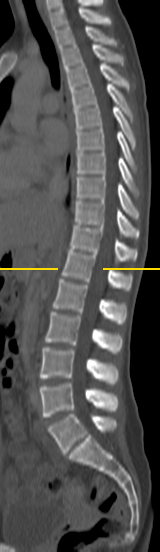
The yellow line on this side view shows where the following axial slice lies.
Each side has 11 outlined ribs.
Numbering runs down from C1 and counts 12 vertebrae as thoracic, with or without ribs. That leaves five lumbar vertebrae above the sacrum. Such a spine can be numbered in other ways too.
The line runs through the body of T12.
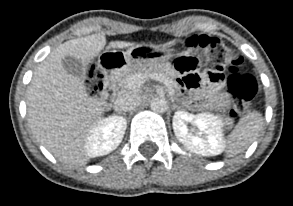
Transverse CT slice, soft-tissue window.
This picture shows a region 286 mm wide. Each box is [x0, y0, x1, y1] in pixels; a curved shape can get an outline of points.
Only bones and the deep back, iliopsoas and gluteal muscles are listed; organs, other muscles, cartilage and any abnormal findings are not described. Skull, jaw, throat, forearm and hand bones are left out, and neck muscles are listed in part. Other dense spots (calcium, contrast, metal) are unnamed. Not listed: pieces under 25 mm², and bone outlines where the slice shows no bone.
Structures:
- T12 vertebra: [125, 111, 171, 167]
- Left 7th rib: [242, 45, 254, 58]
- Left 8th rib: [262, 74, 268, 84]
- Left 9th rib: [266, 106, 271, 121]
- Left 10th rib: [246, 142, 256, 156]
- Left 11th rib: [206, 162, 222, 168]
- Right 7th rib: [35, 46, 48, 61]
- Right 8th rib: [24, 71, 31, 82]
- Right 9th rib: [20, 102, 25, 114]
- Right 10th rib: [40, 146, 54, 161]
- Right 11th rib: [86, 166, 100, 171]
- Left deep back muscles: [152, 159, 207, 184]
- Right deep back muscles: [98, 162, 144, 185]